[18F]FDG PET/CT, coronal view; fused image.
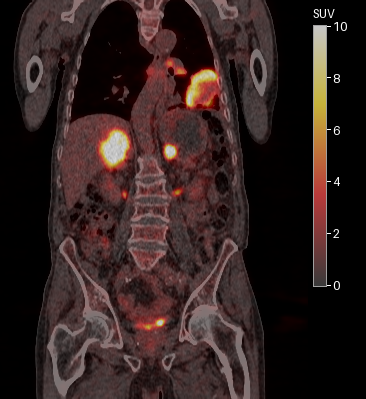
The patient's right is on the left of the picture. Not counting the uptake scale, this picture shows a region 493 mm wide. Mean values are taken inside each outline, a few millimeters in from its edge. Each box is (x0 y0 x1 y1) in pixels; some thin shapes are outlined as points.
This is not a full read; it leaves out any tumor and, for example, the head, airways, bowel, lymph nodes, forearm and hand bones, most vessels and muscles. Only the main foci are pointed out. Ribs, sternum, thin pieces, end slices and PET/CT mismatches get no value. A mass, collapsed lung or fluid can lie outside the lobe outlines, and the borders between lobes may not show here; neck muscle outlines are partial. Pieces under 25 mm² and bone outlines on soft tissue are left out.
The plane lies in the middle of the trunk.
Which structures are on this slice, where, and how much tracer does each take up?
The left adrenal gland is at (163 146 179 162), overlapped by the focus. Right adrenal gland at (126 140 132 160). The urinary bladder is at (131 315 170 327), peak above SUV 10, the top of the scale. The left kidney is at (185 180 200 198). Right kidney at (100 174 120 203) and (117 163 126 169). Liver, (62 114 129 209), SUVmean 1.1. Left lower lobe at (174 73 189 98) and (178 103 181 106). Right lower lobe (71 51 151 119): SUVmean 0.3. Right middle lobe: (74 77 95 100). Left upper lobe (162 0 212 74): SUVmean 0.3. The right upper lobe is at (77 2 142 80), SUVmean 0.2. The pancreas is at (180 155 195 168), SUVmean 1.3. Stomach, (159 111 207 156), SUVmean 0.7; in or next to it: peak above SUV 10, the top of the scale. Aorta (132 75 164 151) and (156 30 175 51): SUVmean 1.0. Left iliac artery at (177 272 184 284). Left iliac vein outline 160,264 167,264 174,270 178,280 183,285 183,291 179,293 173,279 167,274 162,274 158,271 157,268: SUVmean 0.9. Right iliac vein (115 264 129 289): SUVmean 0.9. The pulmonary artery is at (170 58 181 68). Left gluteus medius, (231 257 247 310), SUVmean 0.4. Right gluteus medius (46 257 69 327): SUVmean 0.5. Left gluteus minimus (218 264 235 316): SUVmean 0.4. Right gluteus minimus (60 268 83 323): SUVmean 0.5. The left iliopsoas is at outline 173,199 181,215 192,249 189,276 193,277 205,264 216,260 211,271 194,287 190,287 188,284 187,275 182,269 173,244 173,217 170,213 170,204 and (217 253 219 258), SUVmean 0.4. Left psoas: (168 189 172 192). Right psoas (112 189 131 259): SUVmean 0.4. Right iliacus (81 260 106 286): SUVmean 0.5. Left ilium and acetabulum, outline 226,238 230,238 236,245 236,250 226,259 214,290 216,312 214,314 199,314 190,321 188,331 195,342 189,342 188,340 182,340 181,342 179,333 185,303 193,290 201,284 215,267, SUVmean 0.8. The left inferior pubic (ischiopubic) ramus and ischium are at (162 352 174 370), SUVmean 0.6. Right ilium and acetabulum, outline 66,236 73,240 76,259 82,269 97,285 105,290 108,296 108,302 116,318 120,340 122,341 122,346 120,347 103,346 103,339 107,332 105,326 97,319 86,319 83,314 85,298 81,279 59,248, SUVmean 0.7. The right inferior pubic (ischiopubic) ramus and ischium are at (124 354 139 372), SUVmean 0.6. Left femur (188 311 249 398): SUVmean 0.4. Right femur (48 317 108 396): SUVmean 0.3. Left humerus (250 49 266 96): SUVmean 0.3. Right humerus, (26 56 42 93), SUVmean 0.2. The left scapula is at (211 0 237 20), SUVmean 0.6. The right scapula is at (61 0 83 21), SUVmean 0.7. Vertebrae (parts of 8 levels) (131 0 161 14) and (140 15 159 31) and (141 30 155 40) and (135 157 162 177) and (134 180 169 198) and (131 202 169 220) and (128 223 167 244) and (129 247 164 269): SUVmean 1.2. Right ribs at (103 0 114 5) and (136 11 139 18) and (84 34 88 44) and (77 56 80 68) and (72 75 76 85) and (68 90 73 100) and (66 105 70 117) and (64 124 67 136) and (57 146 61 158) and (57 176 59 186). Left ribs: (186 0 199 14) and (208 37 211 46) and (213 60 217 70) and (217 77 221 87) and (221 94 226 104) and (224 109 228 121) and (227 129 231 141) and (232 154 235 164).
Increased uptake in or close to the urinary bladder lies at (142 318 164 329); peak above SUV 10, the top of the scale. On PET there is increased uptake at (123 193 125 196), in or next to the right kidney (peak SUV 5.2 in this picture).
Focal uptake over the left adrenal gland, at (163 144 176 158): peak above SUV 10, the top of the scale. An area of increased uptake lies in the chest, left of the midline, next to the left upper lobe and the left lower lobe, covering (184 67 218 108); peak above SUV 10, the top of the scale. A focus of increased uptake lies in the left lung field, in or next to the left lower lobe, at (174 67 186 76); peak SUV 5.7 in this picture. There is a focus of increased uptake in the chest, left of the midline, next to the pulmonary artery (peak SUV 5.3 in this picture), at (165 60 171 66). A focus of increased uptake lies in the chest, near the midline, next to the right lower lobe and the aorta, at (148 69 153 76); peak SUV 3.1 in this picture.
There is also increased uptake at (98 129 129 168) and (174 189 180 194) (highest among them: peak above SUV 10, the top of the scale).